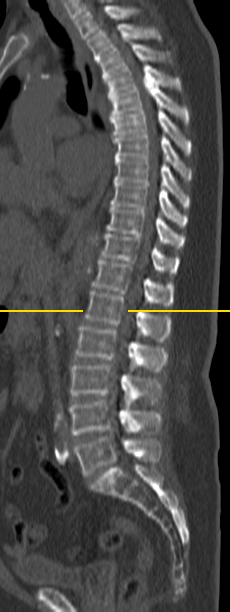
The yellow line on this side view shows where the following axial slice lies.
The line runs through the body of L1.
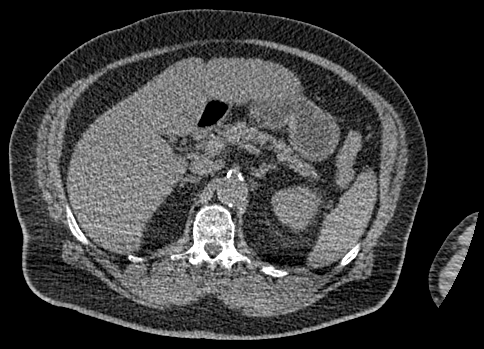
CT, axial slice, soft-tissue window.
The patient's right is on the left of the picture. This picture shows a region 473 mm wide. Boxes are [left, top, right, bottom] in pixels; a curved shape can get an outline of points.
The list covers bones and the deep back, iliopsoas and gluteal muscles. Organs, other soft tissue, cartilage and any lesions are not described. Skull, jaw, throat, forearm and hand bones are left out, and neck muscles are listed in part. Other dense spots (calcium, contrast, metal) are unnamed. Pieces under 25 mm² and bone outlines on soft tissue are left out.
L1 at [172, 205, 249, 267]. Left rib 11: [341, 244, 359, 264]. Left rib 12: [263, 267, 286, 275]. Right rib 11: [66, 205, 85, 240]. The right rib 12 is at [129, 256, 140, 260]. Left paraspinal muscles at [218, 265, 305, 314]. The right paraspinal muscles are at [126, 264, 206, 304]. Right psoas muscle at [181, 233, 186, 243].